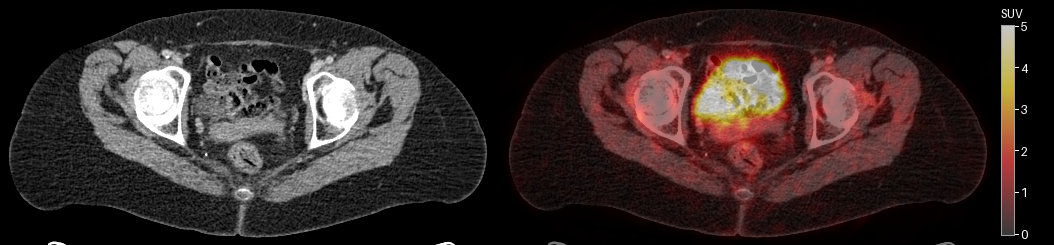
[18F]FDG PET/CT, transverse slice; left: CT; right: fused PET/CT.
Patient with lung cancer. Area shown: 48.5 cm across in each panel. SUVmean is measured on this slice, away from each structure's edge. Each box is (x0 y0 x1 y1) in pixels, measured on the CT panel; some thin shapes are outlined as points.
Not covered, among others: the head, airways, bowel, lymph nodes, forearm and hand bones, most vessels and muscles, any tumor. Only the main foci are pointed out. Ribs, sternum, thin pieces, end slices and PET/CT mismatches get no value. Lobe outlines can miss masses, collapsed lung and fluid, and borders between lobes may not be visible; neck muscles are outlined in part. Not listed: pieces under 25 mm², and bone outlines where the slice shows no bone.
Pelvic level.
| Structure | Location | Uptake |
|---|---|---|
| bladder | (197 96 216 113) | - |
| left external iliac or femoral artery | (326 56 333 63) | - |
| right external iliac or femoral artery | (161 50 170 58) | - |
| left external iliac or femoral vein | (311 59 324 72) | - |
| right external iliac or femoral vein | (171 54 180 64) | - |
| left gluteus maximus | outline 400,128 404,131 401,147 387,161 355,170 288,200 275,201 269,196 272,185 315,160 | mean SUV 0.6 |
| right gluteus maximus | outline 97,122 142,137 187,160 216,179 219,192 203,192 178,183 147,164 109,149 98,136 | mean SUV 0.7 |
| left gluteus medius | (371 84 414 133) | mean SUV 0.8 |
| right gluteus medius | (78 67 116 121) | mean SUV 0.8 |
| left gluteus minimus | outline 378,74 384,76 387,92 367,126 357,127 358,120 371,106 377,93 | mean SUV 0.9 |
| right gluteus minimus | outline 111,68 116,70 117,90 130,104 139,122 137,124 106,92 106,76 | mean SUV 0.7 |
| left iliopsoas muscle | (329 51 371 75) | mean SUV 0.6 |
| right iliopsoas muscle | (128 47 160 67) | mean SUV 0.8 |
| left iliac bone and acetabulum | (306 71 357 149) | mean SUV 0.8 |
| right iliac bone and acetabulum | (137 67 190 144) | mean SUV 1.0 |
| coccyx or lowest sacrum | (237 187 251 198) | - |
| left femur | (322 87 359 120) | mean SUV 0.7 |
| right femur | (133 79 173 114) | mean SUV 0.6 |
On PET there is increased uptake at (197 60 282 115), in or next to the bladder (peak above the display maximum of SUV 5).